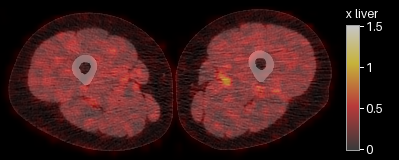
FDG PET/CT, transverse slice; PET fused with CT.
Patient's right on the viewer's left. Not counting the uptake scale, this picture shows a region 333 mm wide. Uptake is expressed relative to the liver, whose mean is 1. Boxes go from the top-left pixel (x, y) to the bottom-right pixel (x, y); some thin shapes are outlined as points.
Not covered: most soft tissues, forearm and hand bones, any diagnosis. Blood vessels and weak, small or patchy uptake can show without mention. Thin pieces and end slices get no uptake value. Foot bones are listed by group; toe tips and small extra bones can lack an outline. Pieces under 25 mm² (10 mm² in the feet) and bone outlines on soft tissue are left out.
Thighs.
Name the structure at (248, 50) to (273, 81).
Left femur, mean uptake 0.2 times the liver's.
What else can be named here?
Right femur: (72, 54) to (97, 84); mean uptake 0.1 times the liver's